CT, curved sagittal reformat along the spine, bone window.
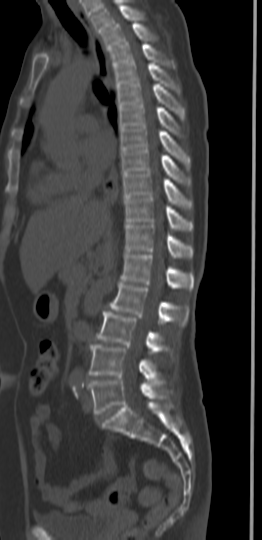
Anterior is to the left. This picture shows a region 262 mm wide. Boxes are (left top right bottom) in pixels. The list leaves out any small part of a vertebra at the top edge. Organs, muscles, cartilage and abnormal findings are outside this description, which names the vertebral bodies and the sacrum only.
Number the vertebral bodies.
Vertebral bodies, top to bottom:
- T1: (84 0 100 12) (only partly shown)
- T2: (92 13 110 29)
- T3: (103 28 122 45)
- T4: (109 45 131 64)
- T5: (115 63 136 83)
- T6: (117 84 140 104)
- T7: (120 107 145 125)
- T8: (120 129 146 149)
- T9: (121 150 148 170)
- T10: (123 174 151 194)
- T11: (126 201 152 221)
- T12: (126 228 152 248)
- L1: (123 255 151 281)
- L2: (112 285 146 313)
- L3: (101 312 134 341)
- L4: (90 345 123 374)
- L5: (89 381 123 410)
- Sacrum and coccyx: (102 402 192 530)